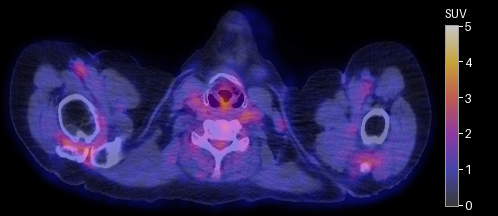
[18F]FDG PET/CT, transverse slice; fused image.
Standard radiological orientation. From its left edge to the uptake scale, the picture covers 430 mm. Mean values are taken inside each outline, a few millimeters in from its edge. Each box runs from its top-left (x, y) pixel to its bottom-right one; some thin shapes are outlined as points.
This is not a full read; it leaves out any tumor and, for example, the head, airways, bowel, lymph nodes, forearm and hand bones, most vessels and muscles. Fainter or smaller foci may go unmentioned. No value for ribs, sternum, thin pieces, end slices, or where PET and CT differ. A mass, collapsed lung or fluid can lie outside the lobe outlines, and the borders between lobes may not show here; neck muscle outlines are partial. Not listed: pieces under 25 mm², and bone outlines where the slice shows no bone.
Level of the middle cervical spine.
Left paraspinal muscles (part) (225, 154) to (252, 177): mean SUV 1.2. The right paraspinal muscles (part) are at (181, 149) to (208, 172), mean SUV 1.3. Right clavicle, (91, 138) to (123, 166), mean SUV 0.9. Left humerus (361, 108) to (388, 144): mean SUV 0.4. Right humerus (58, 94) to (99, 143): mean SUV 0.5. Left scapula: (362, 164) to (368, 170). Right scapula, (57, 142) to (91, 161), mean SUV 1.7. Cervical vertebrae (parts of two levels) at (209, 120) to (236, 131) and outline (206, 122) (222, 132) (237, 123) (239, 128) (234, 139) (246, 137) (247, 146) (243, 150) (226, 152) (217, 168) (212, 152) (193, 143) (191, 138) (194, 132) (204, 135).